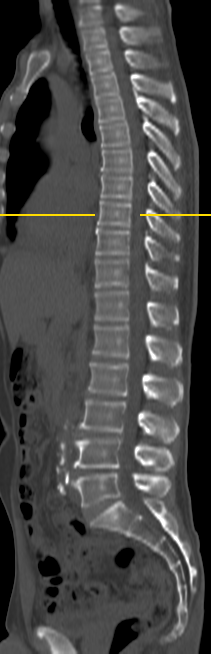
The yellow line on this side view shows where the following axial slice lies.
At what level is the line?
Level: T9.
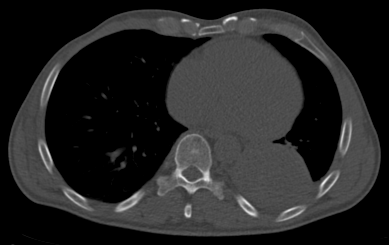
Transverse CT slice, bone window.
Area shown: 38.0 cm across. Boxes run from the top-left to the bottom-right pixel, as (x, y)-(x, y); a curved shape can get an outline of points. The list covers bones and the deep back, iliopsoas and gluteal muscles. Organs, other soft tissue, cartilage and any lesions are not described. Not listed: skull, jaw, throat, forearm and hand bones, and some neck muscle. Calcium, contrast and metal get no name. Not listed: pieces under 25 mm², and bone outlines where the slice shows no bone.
Structures:
- Part of T8: (184, 203)-(191, 217)
- T9 vertebra: (158, 133)-(223, 199)
- Left 5th rib: (295, 32)-(328, 63)
- Left 6th rib: (340, 120)-(351, 157)
- Left 7th rib: (316, 170)-(339, 199)
- Left 8th rib: (275, 206)-(305, 222)
- Left 9th rib: (236, 195)-(257, 216)
- Right 6th rib: (41, 66)-(58, 106)
- Right 7th rib: (38, 140)-(52, 174)
- Right 8th rib: (64, 187)-(92, 209)
- Right 9th rib: (116, 190)-(143, 211)
- Sternum: (197, 25)-(224, 34)
- Left deep back muscles: (195, 192)-(242, 223)
- Right deep back muscles: (139, 190)-(183, 219)